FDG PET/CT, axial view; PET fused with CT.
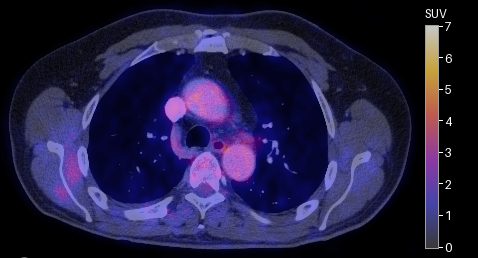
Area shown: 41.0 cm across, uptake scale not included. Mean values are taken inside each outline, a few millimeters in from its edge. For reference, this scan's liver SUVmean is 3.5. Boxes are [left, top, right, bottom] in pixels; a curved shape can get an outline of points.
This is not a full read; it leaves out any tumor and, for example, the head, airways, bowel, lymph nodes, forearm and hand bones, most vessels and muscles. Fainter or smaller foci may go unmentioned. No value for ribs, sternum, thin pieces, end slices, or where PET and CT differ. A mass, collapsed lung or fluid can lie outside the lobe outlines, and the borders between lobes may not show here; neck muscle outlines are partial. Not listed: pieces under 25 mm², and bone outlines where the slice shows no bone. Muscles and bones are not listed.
Thoracic level.
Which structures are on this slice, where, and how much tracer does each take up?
[{"structure": "lower lobe of the left lung", "location": "[232, 174, 313, 213]", "uptake": "mean SUV 0.9, well below the liver"}, {"structure": "upper lobe of the left lung", "location": "[229, 54, 326, 191]", "uptake": "mean SUV 0.7, well below the liver"}, {"structure": "upper lobe of the right lung", "location": "[87, 54, 193, 202]", "uptake": "mean SUV 0.7, well below the liver"}, {"structure": "aorta", "location": "[184, 80, 225, 120] and [223, 144, 254, 180]", "uptake": "mean SUV 2.7, below the liver"}]